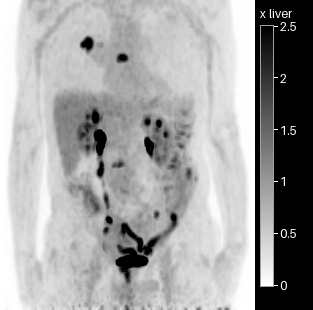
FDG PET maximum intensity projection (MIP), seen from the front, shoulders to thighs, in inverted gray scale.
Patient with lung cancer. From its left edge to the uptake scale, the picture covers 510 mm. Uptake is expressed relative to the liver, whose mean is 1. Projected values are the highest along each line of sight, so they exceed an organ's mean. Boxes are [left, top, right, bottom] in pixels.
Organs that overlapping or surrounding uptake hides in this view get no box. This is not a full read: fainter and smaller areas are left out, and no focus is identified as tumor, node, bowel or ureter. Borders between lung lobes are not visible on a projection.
Liver [51, 89, 155, 193]: projected value about 1.0 x the liver's mean. Right kidney, [73, 102, 106, 155], peak over 2.5 x liver, where the scale ends. Left kidney [138, 112, 178, 170]: peak over 2.5 x liver, where the scale ends. The urinary bladder is at [112, 252, 149, 283], peak over 2.5 x liver, where the scale ends.
Focal uptake over the right iliopsoas, at [97, 162, 104, 178]: peak over 2.5 x liver, where the scale ends. Focal uptake in the right lung field, in or next to the right upper lobe, at [80, 37, 94, 52]: peak over 2.5 x liver, where the scale ends. There is a focus of increased uptake over the spine (peak over 2.5 x liver, where the scale ends), at [117, 54, 128, 60].
Further areas of uptake project over the abdomen or pelvis at [120, 222, 149, 255], [146, 237, 159, 247], [170, 212, 176, 227], [105, 217, 112, 223], [103, 227, 108, 233] and [148, 248, 152, 253]; highest among them: peak over 2.5 x liver, where the scale ends.